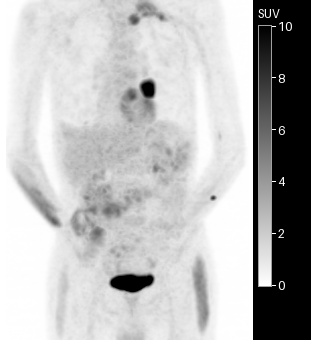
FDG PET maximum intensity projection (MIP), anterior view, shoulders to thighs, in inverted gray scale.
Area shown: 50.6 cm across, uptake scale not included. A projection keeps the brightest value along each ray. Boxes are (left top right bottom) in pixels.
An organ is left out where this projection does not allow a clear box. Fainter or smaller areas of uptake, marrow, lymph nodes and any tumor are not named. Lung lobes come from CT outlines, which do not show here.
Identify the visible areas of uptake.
Organs that stand out:
Heart: (92 69 159 126); peak SUV 6.9 in this picture
Spleen: (149 120 185 144); projected value about SUV 1.9
Liver: (60 122 151 192); projected value about SUV 2.5
Left kidney: (142 132 178 189); peak SUV 5.4 in this picture
Right kidney: (76 164 109 228); peak SUV 5.5 in this picture
Urinary bladder: (107 270 155 295); peak over SUV 10, where the scale ends
A focus of increased uptake lies in the left lung field, in or next to the left lower lobe, at (138 77 156 98); peak over SUV 10, where the scale ends. Increased uptake in the chest, left of the midline covers (126 0 167 25) (peak SUV 6.9 in this picture). An area of increased uptake lies in or next to an elbow, forearm or hand, covering (29 192 60 226); peak SUV 6.3 in this picture. A focus of increased uptake lies in or next to an elbow, forearm or hand, at (88 225 104 241); peak SUV 5.9 in this picture.
Further increased uptake at (193 261 208 322), (100 200 126 217), (71 212 80 231) and (209 195 215 201) (brightest of these: peak SUV 7.9 in this picture) lies outside the named organs, though on this projection it may overlap them.